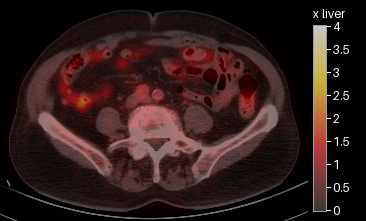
[18F]FDG PET/CT, transverse slice; fused image.
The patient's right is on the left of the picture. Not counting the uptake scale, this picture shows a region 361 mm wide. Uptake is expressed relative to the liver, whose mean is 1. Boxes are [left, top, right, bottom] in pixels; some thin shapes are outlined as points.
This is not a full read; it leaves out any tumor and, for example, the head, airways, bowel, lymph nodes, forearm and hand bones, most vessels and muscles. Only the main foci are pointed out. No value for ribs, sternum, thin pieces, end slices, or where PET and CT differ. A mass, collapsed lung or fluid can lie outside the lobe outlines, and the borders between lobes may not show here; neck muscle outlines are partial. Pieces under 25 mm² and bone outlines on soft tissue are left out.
Level of the iliac crests.
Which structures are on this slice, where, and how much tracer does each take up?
Left common iliac artery at [152, 89, 163, 100]. Right common iliac artery: [136, 85, 148, 95]. Left common iliac vein: [141, 95, 151, 102]. The right common iliac vein is at [126, 93, 140, 107]. Left deep back muscles, [162, 163, 190, 189], mean uptake 0.3 times the liver's. The right deep back muscles are at [112, 159, 151, 190], mean uptake 0.3 times the liver's. The left gluteus medius is at outline 259,134 263,134 263,140 253,152 222,170 214,169 223,156, mean uptake 0.3 times the liver's. Right gluteus medius: outline 49,138 81,154 88,160 90,166 79,165 56,151 49,143. Left psoas, [183, 106, 210, 131], mean uptake 0.4 times the liver's. The right psoas is at [97, 108, 121, 136], mean uptake 0.5 times the liver's. The left ilium is at outline 269,104 277,114 274,125 224,153 214,163 208,176 197,181 192,167 203,150 236,137, mean uptake 0.5 times the liver's. The right ilium is at outline 42,112 48,113 72,135 99,151 110,164 109,173 100,173 80,152 45,130 39,122, mean uptake 0.6 times the liver's. The sacrum is at [192, 144, 200, 151]. The vertebrae (parts of two levels) are at [130, 106, 173, 131] and outline 172,129 195,143 190,152 169,148 170,151 158,161 157,181 154,180 154,161 146,147 139,148 134,154 123,146 109,148 116,142 128,139 131,131 136,133 162,130 168,133 and [135, 153, 141, 157], mean uptake 0.7 times the liver's.